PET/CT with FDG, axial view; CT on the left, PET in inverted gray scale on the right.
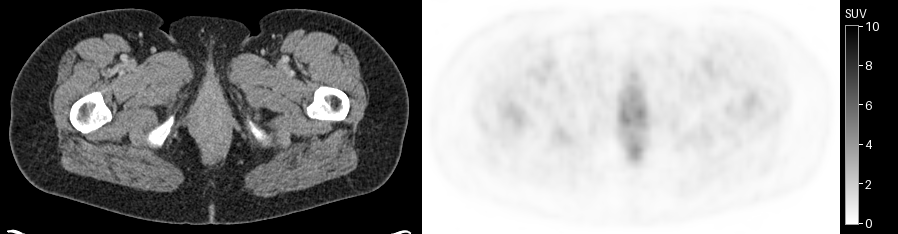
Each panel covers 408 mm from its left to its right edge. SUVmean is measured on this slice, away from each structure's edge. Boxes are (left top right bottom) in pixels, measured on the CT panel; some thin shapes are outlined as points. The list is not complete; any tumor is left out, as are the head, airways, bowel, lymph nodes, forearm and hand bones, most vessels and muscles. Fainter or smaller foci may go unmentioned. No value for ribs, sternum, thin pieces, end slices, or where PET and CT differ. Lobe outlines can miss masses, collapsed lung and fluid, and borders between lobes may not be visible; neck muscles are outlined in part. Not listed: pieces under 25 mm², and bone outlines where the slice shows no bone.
The slice passes through the pelvis.
| Structure | Location | Uptake |
|---|---|---|
| left gluteus maximus | (249 132 353 194) | SUVmean 0.6 |
| right gluteus maximus | (61 141 179 190) | SUVmean 0.6 |
| left inferior pubic (ischiopubic) ramus and ischium | (250 122 265 141) | - |
| right inferior pubic (ischiopubic) ramus and ischium | (147 117 172 145) | - |
| left femur | (307 86 349 120) | SUVmean 1.5 |
| right femur | (70 92 111 132) | SUVmean 1.7 |
There is also increased uptake at (215 110 219 117) and (201 113 207 122) (highest among them: peak SUV 4.5 in this picture), outside the named organs.